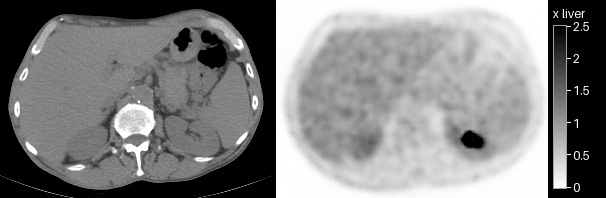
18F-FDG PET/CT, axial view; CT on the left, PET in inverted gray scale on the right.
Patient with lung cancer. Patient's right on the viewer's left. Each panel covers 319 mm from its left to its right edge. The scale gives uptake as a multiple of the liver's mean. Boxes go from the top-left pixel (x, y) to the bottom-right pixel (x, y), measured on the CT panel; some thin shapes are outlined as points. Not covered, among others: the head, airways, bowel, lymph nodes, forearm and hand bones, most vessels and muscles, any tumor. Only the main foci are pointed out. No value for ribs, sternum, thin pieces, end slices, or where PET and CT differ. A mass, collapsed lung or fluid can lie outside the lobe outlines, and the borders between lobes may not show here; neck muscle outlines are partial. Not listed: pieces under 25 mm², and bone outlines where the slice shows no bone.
The slice passes through the abdomen.
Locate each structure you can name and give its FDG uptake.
Structures:
- Left adrenal gland: (160, 98) to (169, 108)
- Right adrenal gland: (103, 109) to (109, 117)
- Left kidney: (194, 125) to (214, 152) and (168, 117) to (185, 133); mean uptake 1.6 times the liver's
- Right kidney: (69, 127) to (103, 157); mean uptake 1.3 times the liver's
- Liver: (21, 26) to (180, 162); mean uptake on this slice 1.0 times the whole liver's mean
- Pancreas: (160, 67) to (186, 104); mean uptake 0.8 times the liver's
- Spleen: (188, 63) to (249, 147); mean uptake 0.8 times the liver's
- Stomach: (170, 29) to (199, 61); mean uptake 0.6 times the liver's
- Aorta: (133, 85) to (153, 102); mean uptake 0.9 times the liver's
- Inferior vena cava: (104, 87) to (123, 107)
- Left deep back muscles: (144, 151) to (195, 178); mean uptake 0.4 times the liver's
- Right deep back muscles: (71, 156) to (134, 185); mean uptake 0.5 times the liver's
- Left psoas: (156, 121) to (161, 134)
- Vertebra: (115, 104) to (153, 137) and outline (143, 143) (147, 144) (147, 148) (139, 152) (139, 166) (142, 172) (139, 175) (137, 174) (138, 162) (136, 154) (132, 150) (127, 151) (124, 145) (138, 147)
- Right ribs: (32, 46) to (38, 54) and (20, 68) to (27, 80) and (14, 103) to (18, 116) and (26, 143) to (36, 154) and (68, 165) to (84, 170)
- Left ribs: (235, 40) to (242, 49) and (247, 64) to (252, 77) and (253, 97) to (257, 109) and (237, 133) to (246, 144) and (194, 158) to (210, 161)
On PET there is increased uptake at (185, 131) to (207, 147), in or next to the left kidney (peak over 2.5 x liver, where the scale ends).